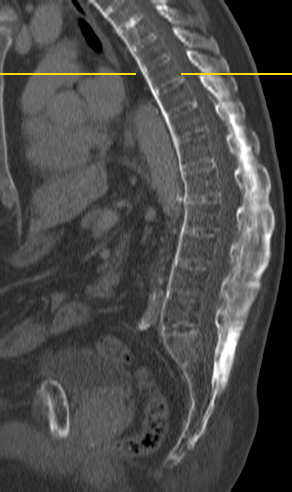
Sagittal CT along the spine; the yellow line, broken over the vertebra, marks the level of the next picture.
The slice is at T9.
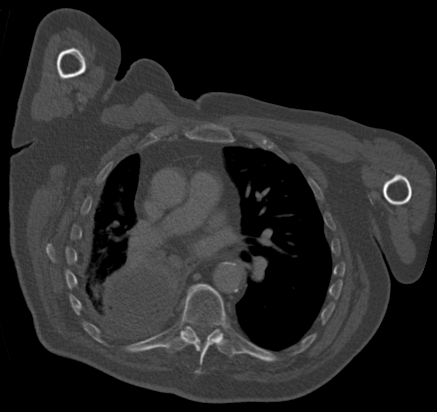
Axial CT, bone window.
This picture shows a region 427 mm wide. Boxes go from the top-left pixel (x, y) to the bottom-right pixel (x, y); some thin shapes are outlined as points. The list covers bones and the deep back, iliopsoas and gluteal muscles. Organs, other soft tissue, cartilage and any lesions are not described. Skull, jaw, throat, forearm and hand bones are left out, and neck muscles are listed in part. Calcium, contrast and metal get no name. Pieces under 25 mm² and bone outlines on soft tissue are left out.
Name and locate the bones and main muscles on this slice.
T9 vertebra: (182, 284) to (224, 325) and (200, 350) to (204, 363). Part of T10 at (203, 329) to (238, 355) and (166, 326) to (199, 351). The sternum is at (188, 132) to (231, 142). Left humerus: (382, 174) to (411, 205). Right humerus at (56, 48) to (86, 78). Right scapula: (46, 244) to (53, 258). The left deep back muscles are at (208, 352) to (250, 375). Right deep back muscles at (146, 349) to (195, 372). Right ribs: (140, 133) to (156, 146) and (96, 163) to (112, 183) and (82, 196) to (91, 214) and (71, 226) to (81, 238) and (66, 249) to (76, 263) and (66, 270) to (76, 288) and (69, 295) to (81, 314) and (83, 323) to (107, 345) and (128, 334) to (166, 350). Left ribs at (266, 144) to (287, 160) and (308, 179) to (322, 198) and (323, 213) to (335, 229) and (331, 239) to (339, 254) and (334, 263) to (344, 275) and (330, 281) to (341, 299) and (322, 304) to (333, 323) and (294, 335) to (315, 352) and (231, 338) to (275, 360).